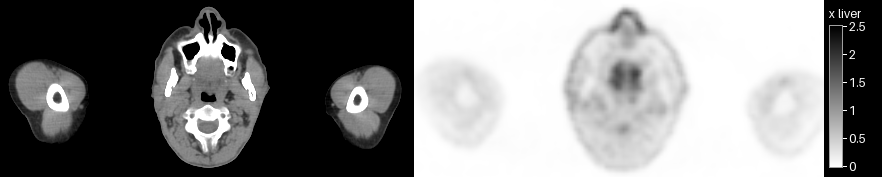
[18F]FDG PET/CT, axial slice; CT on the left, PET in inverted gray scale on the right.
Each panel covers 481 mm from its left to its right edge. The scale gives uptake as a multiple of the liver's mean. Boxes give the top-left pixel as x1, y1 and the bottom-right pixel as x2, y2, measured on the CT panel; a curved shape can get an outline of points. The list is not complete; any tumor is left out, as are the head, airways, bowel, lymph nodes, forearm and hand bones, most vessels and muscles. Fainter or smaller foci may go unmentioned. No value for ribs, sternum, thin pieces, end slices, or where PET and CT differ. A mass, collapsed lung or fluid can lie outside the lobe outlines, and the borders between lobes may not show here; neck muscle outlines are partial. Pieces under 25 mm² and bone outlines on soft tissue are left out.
Level of the upper cervical spine.
| Structure | Location | Uptake |
|---|---|---|
| left humerus | x1=347 y1=86 x2=367 y2=112 | mean uptake 0.4 times the liver's |
| right humerus | x1=47 y1=84 x2=67 y2=110 | mean uptake 0.2 times the liver's |
| cervical vertebra | x1=184 y1=105 x2=229 y2=151 | mean uptake 0.5 times the liver's |
There is a focus of increased uptake at the level of the upper neck, left of the midline, in front of the spine (peak uptake 1.9 times the liver's mean), at x1=213 y1=67 x2=225 y2=86. There is a focus of increased uptake at the level of the upper neck, near the midline, in front of the spine (peak uptake 1.7 times the liver's mean), at x1=197 y1=64 x2=211 y2=88. A focus of increased uptake lies at the level of the upper neck, over 4 cm in front of the spine, near the midline, at x1=198 y1=22 x2=203 y2=30; peak uptake 1.6 times the liver's mean. There is a focus of increased uptake at the level of the upper neck, over 4 cm in front of the spine (peak uptake 1.5 times the liver's mean), at x1=222 y1=22 x2=227 y2=29.